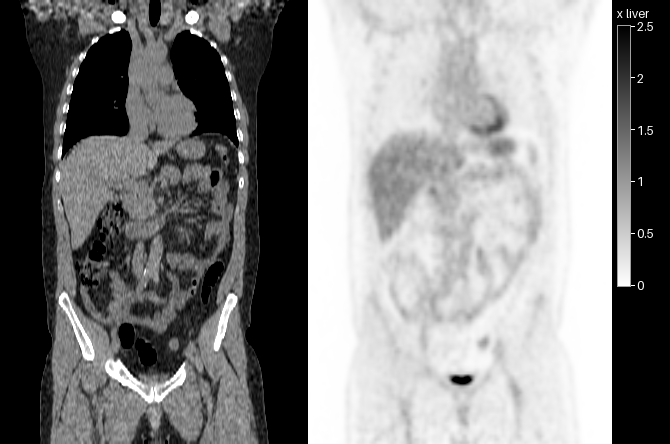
PET/CT with FDG, coronal slice; CT on the left, PET in inverted gray scale on the right.
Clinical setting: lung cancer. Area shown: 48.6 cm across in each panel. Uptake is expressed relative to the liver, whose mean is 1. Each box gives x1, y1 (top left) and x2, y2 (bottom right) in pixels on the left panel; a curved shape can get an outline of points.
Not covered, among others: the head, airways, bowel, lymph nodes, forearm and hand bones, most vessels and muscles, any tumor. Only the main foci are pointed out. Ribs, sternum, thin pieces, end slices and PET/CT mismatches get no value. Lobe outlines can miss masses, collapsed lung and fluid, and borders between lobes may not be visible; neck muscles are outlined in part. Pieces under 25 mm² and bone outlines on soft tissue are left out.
The plane lies in the middle of the trunk.
Outlined structures:
Urinary bladder: x1=139 y1=375 x2=167 y2=384; peak above 2.5 times the liver's mean, the top of the scale
Gallbladder: x1=111 y1=197 x2=116 y2=202
Liver: x1=60 y1=134 x2=173 y2=249; mean uptake on this slice 1.0 times the whole liver's mean
Left lower lobe: outline 203,125 223,125 224,128 234,128 237,146 228,137 228,134 222,133 221,130 201,130 200,133 194,133 197,128 202,128
Right lower lobe: outline 68,125 127,125 127,127 126,133 88,133 87,137 81,137 72,146 68,146 62,155 64,131; mean uptake 0.3 times the liver's
Right middle lobe: x1=67 y1=88 x2=127 y2=127; mean uptake 0.3 times the liver's
Left upper lobe: x1=171 y1=31 x2=234 y2=127; mean uptake 0.2 times the liver's
Right upper lobe: x1=71 y1=31 x2=130 y2=99; mean uptake 0.2 times the liver's
Pancreas: x1=125 y1=184 x2=152 y2=221 and x1=158 y1=166 x2=180 y2=183; mean uptake 0.7 times the liver's
Stomach: x1=177 y1=141 x2=204 y2=158
Left thyroid lobe: x1=160 y1=0 x2=171 y2=24; mean uptake 0.6 times the liver's
Right thyroid lobe: x1=139 y1=0 x2=148 y2=24
Myocardium: outline 176,94 191,100 195,106 198,124 195,130 192,130 191,133 185,133 184,137 165,137 164,133 160,133 157,130 157,125 160,125 165,131 184,131 190,124 188,106 184,102 172,99
Left atrium: x1=154 y1=103 x2=165 y2=121
Right atrium: x1=125 y1=94 x2=150 y2=130; mean uptake 0.6 times the liver's
Left ventricle: x1=160 y1=100 x2=189 y2=130; mean uptake 0.8 times the liver's
Aorta: x1=139 y1=44 x2=166 y2=102 and x1=147 y1=235 x2=162 y2=268; mean uptake 0.7 times the liver's
Left common iliac artery: x1=152 y1=272 x2=158 y2=280
Left external iliac artery: x1=189 y1=341 x2=195 y2=352
Right iliac artery: x1=136 y1=269 x2=151 y2=293 and x1=111 y1=328 x2=115 y2=337
Left external iliac or femoral vein: x1=185 y1=347 x2=194 y2=362
Right external iliac vein: x1=112 y1=338 x2=118 y2=352
Inferior vena cava: x1=127 y1=125 x2=147 y2=146 and x1=133 y1=241 x2=143 y2=271; mean uptake 0.6 times the liver's
Portal and splenic vein: x1=111 y1=175 x2=143 y2=190 and x1=160 y1=181 x2=166 y2=187; mean uptake 0.7 times the liver's
Pulmonary artery: x1=155 y1=66 x2=172 y2=83; mean uptake 0.7 times the liver's
Right gluteus medius: x1=54 y1=322 x2=64 y2=362; mean uptake 0.3 times the liver's
Left gluteus minimus: x1=226 y1=316 x2=236 y2=334
Right gluteus minimus: x1=63 y1=313 x2=77 y2=359; mean uptake 0.3 times the liver's
Left iliopsoas: x1=198 y1=306 x2=223 y2=380; mean uptake 0.2 times the liver's
Right iliopsoas: outline 77,313 81,313 86,319 91,319 100,328 103,328 110,341 111,352 109,359 106,359 96,372 97,387 93,393 86,393 83,390 82,381 88,375 96,374 96,353 92,341 79,321; mean uptake 0.3 times the liver's
Left ilium: outline 229,294 233,294 236,297 236,302 233,309 230,310 225,325 225,334 221,338 219,346 215,349 214,344 220,319; mean uptake 0.5 times the liver's
Left pubic bone: outline 181,366 184,366 184,380 177,387 172,387 171,390 168,390 165,396 157,402 155,399 156,385 167,385 168,381 177,374; mean uptake 0.5 times the liver's
Right pubic bone: outline 109,360 111,363 121,363 136,381 140,381 141,385 147,385 148,388 151,388 153,394 151,402 144,399 137,390 127,387 117,377 112,377 111,374 108,374 105,363 108,363; mean uptake 0.5 times the liver's
Right ilium: outline 62,294 66,294 68,297 74,315 90,341 93,359 84,359 72,322 60,305 59,297; mean uptake 0.5 times the liver's
Left clavicle: x1=187 y1=13 x2=197 y2=24
Right clavicle: x1=112 y1=13 x2=124 y2=21
Right ribs: x1=110 y1=28 x2=119 y2=33 and x1=92 y1=38 x2=97 y2=43 and x1=80 y1=53 x2=85 y2=62 and x1=73 y1=69 x2=77 y2=77 and x1=67 y1=84 x2=72 y2=93 and x1=63 y1=103 x2=67 y2=112 and x1=60 y1=122 x2=65 y2=133 and x1=58 y1=147 x2=61 y2=158 and x1=56 y1=172 x2=59 y2=180 and x1=58 y1=200 x2=61 y2=208
Left ribs: x1=190 y1=25 x2=200 y2=37 and x1=211 y1=41 x2=215 y2=46 and x1=221 y1=56 x2=226 y2=65 and x1=226 y1=72 x2=230 y2=80 and x1=231 y1=91 x2=235 y2=99 and x1=234 y1=109 x2=239 y2=118 and x1=237 y1=131 x2=241 y2=140 and x1=239 y1=153 x2=243 y2=162 and x1=240 y1=178 x2=243 y2=187